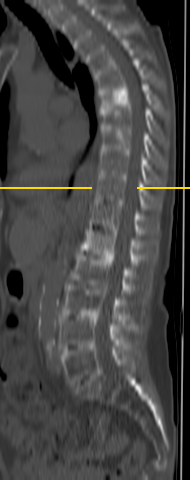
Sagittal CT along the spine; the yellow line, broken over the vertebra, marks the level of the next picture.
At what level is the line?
Level: T11.
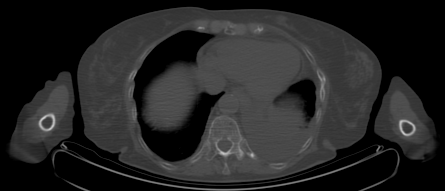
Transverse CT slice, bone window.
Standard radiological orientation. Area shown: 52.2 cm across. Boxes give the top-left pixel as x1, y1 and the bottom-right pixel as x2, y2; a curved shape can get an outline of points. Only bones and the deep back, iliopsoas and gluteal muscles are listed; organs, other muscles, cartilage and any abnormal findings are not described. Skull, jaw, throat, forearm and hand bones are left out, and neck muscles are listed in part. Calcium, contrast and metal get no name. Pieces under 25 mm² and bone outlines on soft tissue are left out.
On this slice:
Part of T10: x1=223 y1=163 x2=229 y2=173
T11: x1=204 y1=116 x2=243 y2=160
Left rib 5: x1=304 y1=50 x2=314 y2=63
Left rib 6: x1=317 y1=71 x2=325 y2=85
Left rib 7: x1=320 y1=89 x2=324 y2=100
Left rib 8: x1=316 y1=110 x2=320 y2=121
Left rib 9: x1=299 y1=137 x2=311 y2=152
Left rib 10: x1=270 y1=163 x2=285 y2=168
Left rib 11: x1=241 y1=141 x2=254 y2=157
Right rib 5: x1=140 y1=48 x2=150 y2=61
Right rib 6: x1=129 y1=70 x2=135 y2=81
Right rib 7: x1=128 y1=87 x2=132 y2=98
Right rib 8: x1=132 y1=107 x2=136 y2=120
Right rib 9: x1=139 y1=138 x2=147 y2=150
Right rib 10: x1=161 y1=163 x2=176 y2=169
Right rib 11: x1=192 y1=143 x2=207 y2=162
Left humerus: x1=398 y1=119 x2=415 y2=135
Right humerus: x1=38 y1=113 x2=55 y2=131
Left paraspinal muscles: x1=229 y1=159 x2=264 y2=172
Right paraspinal muscles: x1=187 y1=159 x2=222 y2=173